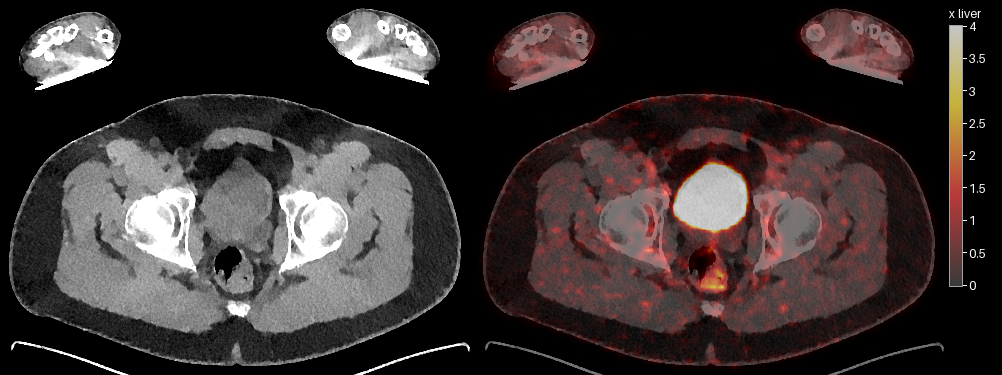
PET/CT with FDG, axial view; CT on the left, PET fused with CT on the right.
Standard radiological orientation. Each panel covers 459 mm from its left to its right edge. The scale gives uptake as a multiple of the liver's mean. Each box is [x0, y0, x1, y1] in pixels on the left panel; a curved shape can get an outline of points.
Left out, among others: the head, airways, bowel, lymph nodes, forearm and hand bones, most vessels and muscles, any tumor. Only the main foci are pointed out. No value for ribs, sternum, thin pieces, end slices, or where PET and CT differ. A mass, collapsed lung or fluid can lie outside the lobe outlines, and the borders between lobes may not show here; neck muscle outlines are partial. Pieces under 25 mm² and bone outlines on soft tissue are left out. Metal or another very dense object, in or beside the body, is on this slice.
Pelvic level.
[{"structure": "bladder", "location": "[202, 162, 272, 233]", "uptake": "peak above the display maximum of 4 x liver"}, {"structure": "left external iliac or femoral artery", "location": "[306, 154, 317, 165]"}, {"structure": "right external iliac or femoral artery", "location": "[158, 154, 169, 164]"}, {"structure": "left external iliac or femoral vein", "location": "[292, 162, 305, 181]"}, {"structure": "right external iliac or femoral vein", "location": "[170, 160, 182, 178]"}, {"structure": "left gluteus maximus", "location": "[255, 255, 408, 330]", "uptake": "about 0.3 x liver"}, {"structure": "right gluteus maximus", "location": "[61, 254, 217, 330]", "uptake": "about 0.3 x liver"}, {"structure": "left gluteus medius", "location": "[349, 208, 402, 271]", "uptake": "about 0.4 x liver"}, {"structure": "right gluteus medius", "location": "[64, 194, 116, 268]", "uptake": "about 0.4 x liver"}, {"structure": "left gluteus minimus", "location": "[340, 194, 370, 259]", "uptake": "about 0.4 x liver"}, {"structure": "right gluteus minimus", "location": "outline 103,219 108,220 114,236 124,245 136,249 139,256 126,256 101,238", "uptake": "about 0.5 x liver"}, {"structure": "left iliopsoas muscle", "location": "[303, 154, 351, 191]", "uptake": "about 0.3 x liver"}, {"structure": "right iliopsoas muscle", "location": "[124, 152, 166, 187]", "uptake": "about 0.3 x liver"}, {"structure": "left pelvic bone around the acetabulum", "location": "[279, 191, 340, 272]", "uptake": "about 0.6 x liver"}, {"structure": "right pelvic bone around the acetabulum", "location": "[139, 190, 195, 270]", "uptake": "about 0.5 x liver"}, {"structure": "coccyx or lowest sacrum", "location": "[227, 302, 249, 315]"}, {"structure": "left femur", "location": "[301, 196, 349, 246]", "uptake": "about 0.1 x liver"}, {"structure": "right femur", "location": "[124, 194, 174, 244]", "uptake": "about 0.2 x liver"}]
Further areas of uptake in the abdomen or pelvis: [229, 280, 250, 288] and [242, 270, 249, 277]; brightest of these: up to 3.1 x liver.